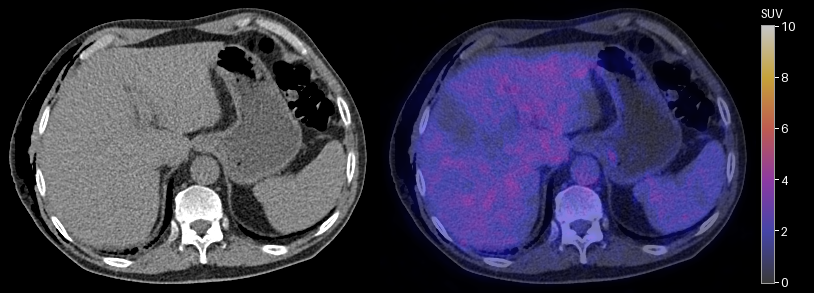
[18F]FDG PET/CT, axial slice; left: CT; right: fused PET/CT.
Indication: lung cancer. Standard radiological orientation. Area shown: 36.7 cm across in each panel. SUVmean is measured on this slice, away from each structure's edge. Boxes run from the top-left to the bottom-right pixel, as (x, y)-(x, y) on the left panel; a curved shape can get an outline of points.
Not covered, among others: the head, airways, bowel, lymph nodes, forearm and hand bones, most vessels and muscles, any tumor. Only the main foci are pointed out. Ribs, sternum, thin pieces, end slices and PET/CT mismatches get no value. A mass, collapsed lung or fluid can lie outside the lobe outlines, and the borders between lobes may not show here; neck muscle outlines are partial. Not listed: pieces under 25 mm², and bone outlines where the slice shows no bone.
Abdomen.
Outlined structures:
- Liver: (42, 42)-(223, 247); SUVmean 2.3
- Right lower lobe: (162, 185)-(171, 229)
- Spleen: (253, 141)-(344, 232); SUVmean 2.1
- Stomach: (207, 44)-(301, 183); SUVmean 0.9
- Aorta: (190, 156)-(218, 183); SUVmean 2.4
- Inferior vena cava: (152, 151)-(171, 166)
- Portal and splenic vein: (139, 105)-(151, 121)
- Left deep back muscles: (208, 242)-(264, 264); SUVmean 0.8
- Right deep back muscles: (141, 247)-(197, 271); SUVmean 1.0
- Vertebrae (parts of two levels): (176, 185)-(221, 249) and outline (207, 235) (220, 236) (221, 238) (212, 241) (204, 248) (206, 261) (202, 263) (198, 247) (194, 243) (185, 243) (184, 241) (190, 236) (198, 236) (203, 239); SUVmean 2.1
- Right ribs: (39, 107)-(49, 132) and (36, 168)-(44, 194) and (51, 216)-(70, 240) and (173, 223)-(177, 231) and (104, 258)-(131, 266)
- Left ribs: (338, 98)-(349, 123) and (347, 151)-(354, 181) and (316, 211)-(338, 234) and (264, 245)-(286, 254)